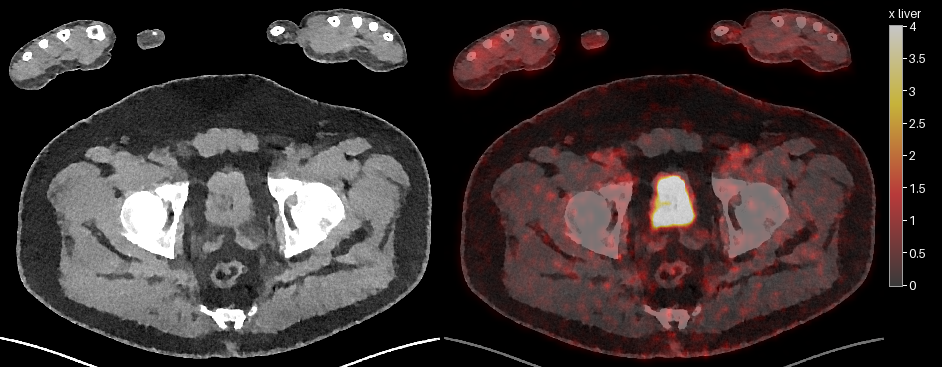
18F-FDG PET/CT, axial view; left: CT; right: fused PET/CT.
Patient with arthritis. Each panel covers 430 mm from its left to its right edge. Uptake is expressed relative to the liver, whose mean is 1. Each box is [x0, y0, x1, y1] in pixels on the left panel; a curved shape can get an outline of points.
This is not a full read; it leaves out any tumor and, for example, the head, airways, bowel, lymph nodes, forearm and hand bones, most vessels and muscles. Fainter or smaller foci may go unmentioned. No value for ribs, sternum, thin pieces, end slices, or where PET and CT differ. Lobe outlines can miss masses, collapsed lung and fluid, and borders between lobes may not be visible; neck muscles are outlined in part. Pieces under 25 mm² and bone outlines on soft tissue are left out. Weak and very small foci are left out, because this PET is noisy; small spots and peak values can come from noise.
Pelvis.
[{"structure": "urinary bladder", "location": "[205, 173, 254, 226]", "uptake": "peak over 4 x liver, where the scale ends"}, {"structure": "left femoral artery", "location": "[300, 146, 311, 158]"}, {"structure": "right femoral artery", "location": "[149, 153, 160, 161]"}, {"structure": "left external iliac or femoral vein", "location": "[284, 149, 300, 168]"}, {"structure": "right external iliac or femoral vein", "location": "[160, 156, 176, 172]"}, {"structure": "left gluteus maximus", "location": "[252, 256, 391, 330]", "uptake": "mean uptake 0.2 times the liver's"}, {"structure": "right gluteus maximus", "location": "[63, 260, 205, 336]", "uptake": "mean uptake 0.2 times the liver's"}, {"structure": "left gluteus medius", "location": "[340, 206, 387, 264]", "uptake": "mean uptake 0.5 times the liver's"}, {"structure": "right gluteus medius", "location": "[55, 193, 117, 273]", "uptake": "mean uptake 0.3 times the liver's"}, {"structure": "left gluteus minimus", "location": "outline 358,189 362,193 362,219 334,250 328,250 329,243 351,218", "uptake": "mean uptake 0.5 times the liver's"}, {"structure": "right gluteus minimus", "location": "outline 101,216 111,222 124,240 137,246 140,253 126,252 110,241 97,225 97,219", "uptake": "mean uptake 0.3 times the liver's"}, {"structure": "left iliopsoas", "location": "[298, 149, 347, 179]", "uptake": "mean uptake 0.4 times the liver's"}, {"structure": "right iliopsoas", "location": "[115, 155, 162, 184]", "uptake": "mean uptake 0.3 times the liver's"}, {"structure": "left hip bone around the acetabulum", "location": "outline 268,176 300,181 300,191 290,195 286,204 305,227 326,233 320,243 292,257 284,257 284,222 278,201 268,189", "uptake": "mean uptake 0.4 times the liver's"}, {"structure": "right ilium, acetabulum and superior pubic ramus", "location": "[129, 184, 188, 258]", "uptake": "mean uptake 0.4 times the liver's"}, {"structure": "sacrum", "location": "[201, 307, 255, 329]", "uptake": "mean uptake 0.6 times the liver's"}, {"structure": "left femur", "location": "[291, 182, 346, 234]", "uptake": "mean uptake 0.2 times the liver's"}, {"structure": "right femur", "location": "[119, 190, 166, 237]", "uptake": "mean uptake 0.2 times the liver's"}]